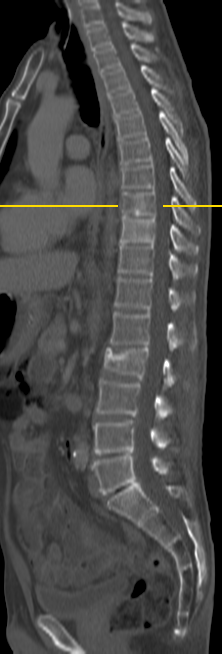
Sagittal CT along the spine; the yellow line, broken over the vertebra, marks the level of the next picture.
The slice is at T9.
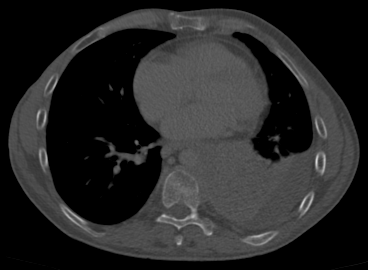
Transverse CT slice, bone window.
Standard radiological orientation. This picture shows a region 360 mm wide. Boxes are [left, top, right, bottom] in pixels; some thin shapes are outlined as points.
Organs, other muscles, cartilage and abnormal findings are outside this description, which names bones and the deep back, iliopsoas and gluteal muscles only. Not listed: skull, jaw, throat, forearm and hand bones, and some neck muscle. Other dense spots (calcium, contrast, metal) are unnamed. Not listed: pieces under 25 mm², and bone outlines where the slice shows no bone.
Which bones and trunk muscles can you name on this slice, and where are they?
| Structure | Location |
|---|---|
| part of T8 | [175, 235, 182, 244] |
| T9 vertebra | [155, 170, 213, 235] |
| left 5th rib | [277, 51, 307, 86] |
| left 6th rib | [315, 118, 327, 138] |
| left 7th rib | [315, 153, 325, 175] |
| left 8th rib | [298, 191, 313, 217] |
| left 9th rib | [241, 231, 276, 245] |
| right 5th rib | [74, 32, 96, 50] |
| right 6th rib | [44, 76, 57, 95] |
| right 7th rib | [37, 110, 45, 129] |
| right 8th rib | [40, 148, 46, 172] |
| right 9th rib | [61, 205, 105, 235] |
| sternum | [172, 15, 204, 29] |
| left deep back muscles | [184, 228, 231, 250] |
| right deep back muscles | [124, 225, 173, 246] |